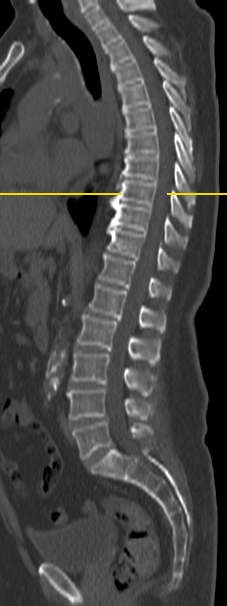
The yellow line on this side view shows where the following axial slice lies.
The slice is at T9.
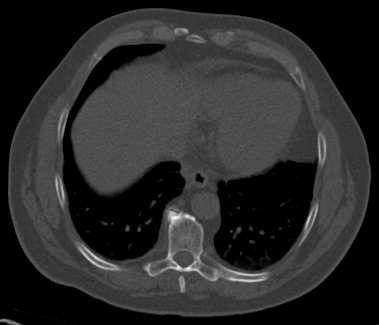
Axial CT, bone window.
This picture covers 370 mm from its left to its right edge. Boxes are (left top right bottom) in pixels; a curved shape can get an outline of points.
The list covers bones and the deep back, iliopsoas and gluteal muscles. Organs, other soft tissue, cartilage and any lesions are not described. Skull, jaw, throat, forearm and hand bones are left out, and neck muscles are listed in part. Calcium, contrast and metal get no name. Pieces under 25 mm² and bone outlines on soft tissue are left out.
Anatomy:
- Part of T8: (180 275 183 291)
- T9 vertebra: (147 219 217 280)
- Left 6th rib: (291 67 305 89)
- Left 7th rib: (318 132 325 166)
- Left 8th rib: (297 204 317 248)
- Left 9th rib: (213 263 268 282)
- Right 6th rib: (89 53 100 66)
- Right 7th rib: (58 109 68 142)
- Right 8th rib: (55 175 65 209)
- Right 9th rib: outline 77,243 86,247 95,257 107,263 116,264 123,269 106,269 95,265 81,253 and (143 262 150 269)
- Sternum: (186 33 203 42)
- Left deep back muscles: (187 275 239 294)
- Right deep back muscles: (124 272 176 291)